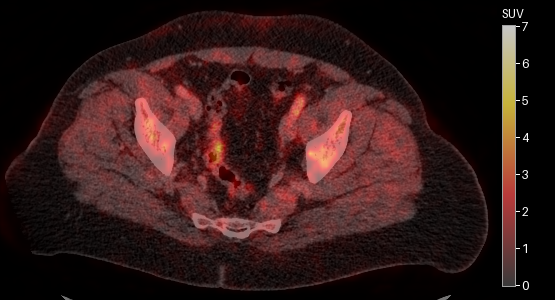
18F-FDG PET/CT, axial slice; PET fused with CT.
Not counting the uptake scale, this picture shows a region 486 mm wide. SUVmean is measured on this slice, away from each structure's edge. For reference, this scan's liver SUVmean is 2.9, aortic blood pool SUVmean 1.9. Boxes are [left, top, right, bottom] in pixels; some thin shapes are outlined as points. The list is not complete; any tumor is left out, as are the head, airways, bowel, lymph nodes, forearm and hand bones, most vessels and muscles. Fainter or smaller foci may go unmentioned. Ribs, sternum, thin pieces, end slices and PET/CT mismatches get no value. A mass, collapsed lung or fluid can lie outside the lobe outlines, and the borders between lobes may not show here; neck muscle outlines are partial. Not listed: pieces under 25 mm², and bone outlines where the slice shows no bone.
Pelvis.
Outlined structures:
- Left external iliac artery: [291, 95, 305, 116]
- Right external iliac artery: [175, 86, 187, 96]
- Left external iliac vein: [278, 112, 296, 141]; SUVmean about 1.8, below the liver
- Right external iliac vein: [184, 95, 200, 119]; SUVmean about 1.7, below the liver
- Left gluteus maximus: [278, 188, 411, 247]; SUVmean about 0.8
- Right gluteus maximus: [69, 166, 194, 241]; SUVmean about 0.7
- Left gluteus medius: [323, 115, 414, 196]; SUVmean about 1.3
- Right gluteus medius: [64, 102, 151, 182]; SUVmean about 1.0
- Left gluteus minimus: [337, 111, 374, 170]; SUVmean about 1.3
- Right gluteus minimus: outline 115,94 126,100 131,131 148,164 135,157 121,141 112,117 111,98; SUVmean about 1.1
- Left iliopsoas: [298, 83, 365, 137]; SUVmean about 1.2
- Right iliopsoas: [124, 74, 185, 131]; SUVmean about 1.4
- Left ilium: [307, 110, 352, 183]; SUVmean about 2.6
- Right ilium: [135, 98, 174, 175]; SUVmean about 2.3
- Sacrum: [192, 214, 280, 238]; SUVmean about 1.1